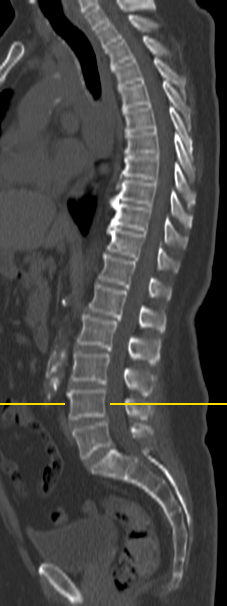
Sagittal CT along the spine; the yellow line, broken over the vertebra, marks the level of the next picture.
The line runs through the body of L4.
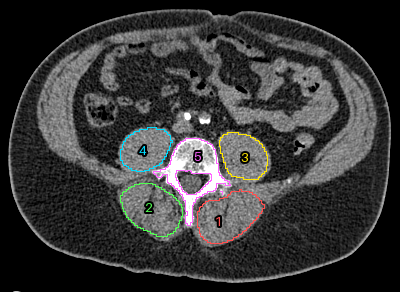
CT, axial slice, soft-tissue window.
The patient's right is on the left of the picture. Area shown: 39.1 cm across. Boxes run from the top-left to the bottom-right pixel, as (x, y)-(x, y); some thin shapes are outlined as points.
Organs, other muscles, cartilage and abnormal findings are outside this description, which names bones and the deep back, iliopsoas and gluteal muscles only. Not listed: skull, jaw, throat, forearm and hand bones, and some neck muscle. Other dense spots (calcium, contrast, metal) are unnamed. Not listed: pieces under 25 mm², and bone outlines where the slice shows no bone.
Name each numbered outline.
1: left deep back muscles
2: right deep back muscles
3: left psoas
4: right psoas
5: L4 vertebra
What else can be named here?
Left ilium: (276, 178)-(292, 191)